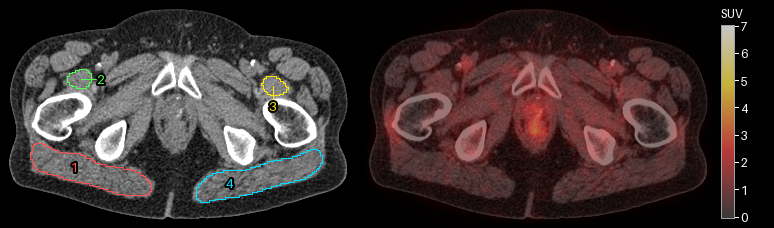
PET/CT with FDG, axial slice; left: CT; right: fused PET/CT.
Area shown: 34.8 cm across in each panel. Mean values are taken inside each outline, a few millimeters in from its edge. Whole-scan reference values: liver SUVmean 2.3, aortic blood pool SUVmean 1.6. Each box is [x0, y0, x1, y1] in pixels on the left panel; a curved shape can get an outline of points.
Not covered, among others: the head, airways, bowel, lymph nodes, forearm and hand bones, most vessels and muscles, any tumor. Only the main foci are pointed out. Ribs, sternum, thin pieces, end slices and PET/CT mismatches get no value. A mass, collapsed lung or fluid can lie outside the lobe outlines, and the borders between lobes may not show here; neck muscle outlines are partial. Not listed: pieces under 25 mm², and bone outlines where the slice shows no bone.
Pelvis.
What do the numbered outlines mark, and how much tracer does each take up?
1: right gluteus maximus, mean SUV 0.6
2: right iliopsoas muscle, mean SUV 0.9
3: left iliopsoas muscle, mean SUV 1.0
4: left gluteus maximus, mean SUV 0.7
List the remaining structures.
Left ischium: [224, 126, 254, 165]; mean SUV 1.2
Left body of the pubic bone: [178, 64, 200, 100]; mean SUV 1.4
Right ischium: [95, 121, 125, 160]; mean SUV 1.2
Right body of the pubic bone: [152, 63, 175, 95]; mean SUV 1.3
Left femur: [263, 98, 316, 147]; mean SUV 0.5
Right femur: [32, 92, 91, 140]; mean SUV 0.6